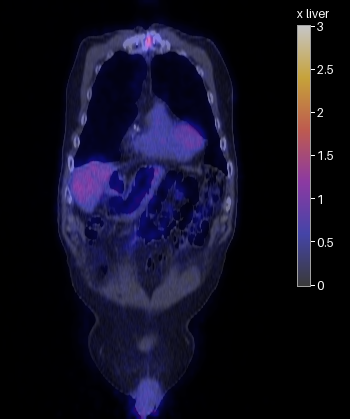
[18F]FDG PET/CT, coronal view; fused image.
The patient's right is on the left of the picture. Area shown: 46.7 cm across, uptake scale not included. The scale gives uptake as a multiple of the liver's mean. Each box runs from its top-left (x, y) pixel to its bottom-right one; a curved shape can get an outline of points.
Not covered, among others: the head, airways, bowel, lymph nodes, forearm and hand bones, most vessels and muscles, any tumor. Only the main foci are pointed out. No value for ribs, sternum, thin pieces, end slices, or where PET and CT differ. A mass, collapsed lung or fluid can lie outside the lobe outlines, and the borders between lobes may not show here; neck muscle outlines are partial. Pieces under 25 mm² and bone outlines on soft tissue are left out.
The plane lies in the front part of the trunk.
The liver is at (72, 163) to (114, 212), here 0.9 times the whole liver's mean. The middle lobe of the right lung is at (75, 109) to (134, 165), about 0.2 x liver. Upper lobe of the left lung, outline (166, 53) (175, 53) (176, 56) (182, 56) (191, 68) (197, 72) (205, 91) (205, 99) (210, 106) (210, 115) (217, 134) (218, 146) (227, 171) (222, 171) (218, 165) (212, 165) (211, 162) (205, 162) (206, 150) (209, 149) (209, 138) (204, 137) (204, 134) (200, 133) (196, 125) (191, 124) (187, 118) (181, 118) (180, 115) (176, 115) (169, 103) (153, 90) (151, 63) (156, 56) (165, 56), about 0.1 x liver. The upper lobe of the right lung is at (89, 53) to (145, 115), about 0.1 x liver. Stomach with its contents, (116, 166) to (164, 221), about 0.6 x liver. Heart muscle at (172, 125) to (203, 155). Right atrium: (125, 131) to (128, 137). Left ventricle: (183, 134) to (197, 146). The right ventricle is at (134, 103) to (188, 162), about 0.6 x liver. Sternum: (128, 31) to (164, 52). Right ribs: (108, 53) to (112, 58) and (96, 66) to (100, 71) and (88, 91) to (90, 96) and (82, 116) to (85, 124) and (75, 138) to (78, 146) and (68, 156) to (73, 171) and (65, 188) to (70, 202). Left ribs at (179, 50) to (186, 55) and (197, 69) to (202, 74) and (207, 94) to (212, 102) and (215, 119) to (219, 127) and (220, 138) to (225, 149) and (228, 163) to (232, 177) and (228, 197) to (230, 205).